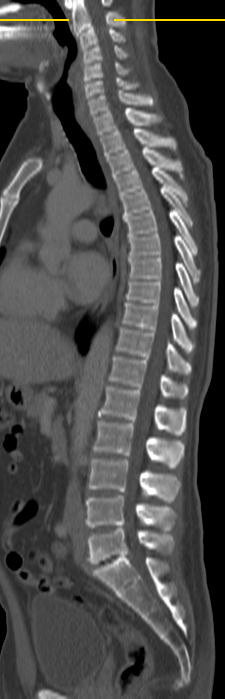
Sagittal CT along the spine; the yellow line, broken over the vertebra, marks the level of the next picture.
The line crosses the C2 vertebral body.
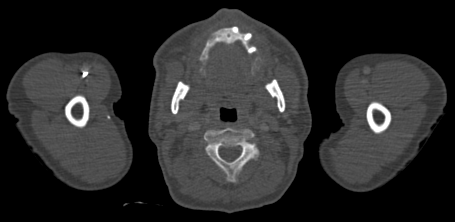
CT, axial slice, bone window.
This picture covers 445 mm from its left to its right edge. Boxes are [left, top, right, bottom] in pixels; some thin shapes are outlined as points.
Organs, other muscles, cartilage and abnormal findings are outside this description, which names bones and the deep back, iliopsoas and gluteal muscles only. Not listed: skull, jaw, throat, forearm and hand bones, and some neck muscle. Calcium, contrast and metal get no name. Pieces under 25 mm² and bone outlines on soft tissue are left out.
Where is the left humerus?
At [366, 100, 391, 133].
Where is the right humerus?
At [65, 93, 89, 127].
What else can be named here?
C2 vertebra: [203, 128, 258, 181]